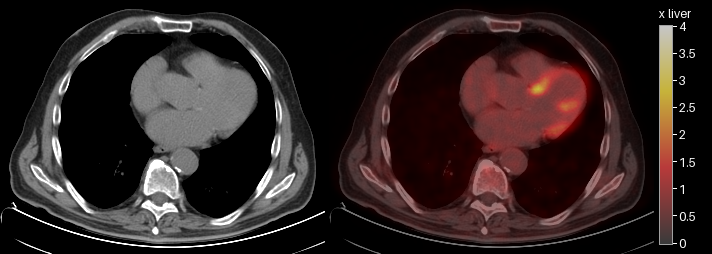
[18F]FDG PET/CT, transverse slice; left: CT; right: fused PET/CT.
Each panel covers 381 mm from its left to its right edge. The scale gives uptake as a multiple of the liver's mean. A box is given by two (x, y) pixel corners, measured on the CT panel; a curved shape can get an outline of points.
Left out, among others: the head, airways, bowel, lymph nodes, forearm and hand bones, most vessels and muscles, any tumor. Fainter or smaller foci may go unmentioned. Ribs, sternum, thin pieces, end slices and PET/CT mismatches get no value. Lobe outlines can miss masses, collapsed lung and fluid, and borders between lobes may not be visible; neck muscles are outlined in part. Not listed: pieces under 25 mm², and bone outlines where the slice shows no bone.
Thoracic level.
| Structure | Location | Uptake |
|---|---|---|
| left lower lobe | (183, 137)-(271, 217) | mean uptake 0.3 times the liver's |
| right lower lobe | (59, 101)-(152, 207) | mean uptake 0.3 times the liver's |
| right middle lobe | (62, 35)-(170, 110) | mean uptake 0.2 times the liver's |
| left upper lobe | outline (199, 33) (216, 33) (222, 37) (235, 38) (258, 64) (271, 88) (275, 108) (272, 140) (262, 136) (228, 140) (258, 109) (258, 82) (244, 63) (197, 43) (192, 36) | mean uptake 0.2 times the liver's |
| myocardium | outline (227, 68) (248, 73) (255, 82) (257, 98) (251, 113) (239, 127) (226, 136) (216, 137) (210, 132) (228, 124) (244, 107) (247, 86) (241, 78) (231, 75) (208, 94) (200, 94) (197, 88) (211, 76) | mean uptake 1.7 times the liver's |
| left atrium | (148, 109)-(209, 145) | mean uptake 0.7 times the liver's |
| right atrium | (131, 59)-(162, 113) | mean uptake 0.7 times the liver's |
| left ventricle | (189, 76)-(247, 131) | mean uptake 0.8 times the liver's |
| right ventricle | (178, 52)-(227, 84) | mean uptake 0.7 times the liver's |
| aorta | (159, 74)-(189, 104) and (172, 149)-(198, 173) | mean uptake 0.7 times the liver's |
| left deep back muscles | (162, 215)-(195, 231) | mean uptake 0.3 times the liver's |
| right deep back muscles | (120, 211)-(152, 227) | mean uptake 0.4 times the liver's |
| left scapula | outline (291, 174) (293, 174) (293, 178) (287, 187) (272, 196) (266, 197) (271, 190) | - |
| right scapula | outline (32, 165) (38, 167) (62, 191) (57, 190) (39, 179) (35, 175) | - |
| sternum | (159, 19)-(191, 31) | - |
| vertebrae (parts of two levels) | (144, 161)-(178, 198) and (142, 202)-(176, 218) and (153, 228)-(157, 233) | mean uptake 0.8 times the liver's |
| right ribs | (81, 41)-(102, 59) and (59, 74)-(69, 93) and (53, 106)-(59, 124) and (53, 139)-(61, 164) and (67, 183)-(92, 213) | - |
| left ribs | (253, 53)-(270, 78) and (275, 102)-(281, 122) and (271, 137)-(279, 156) and (255, 170)-(271, 197) and (210, 210)-(240, 224) | - |